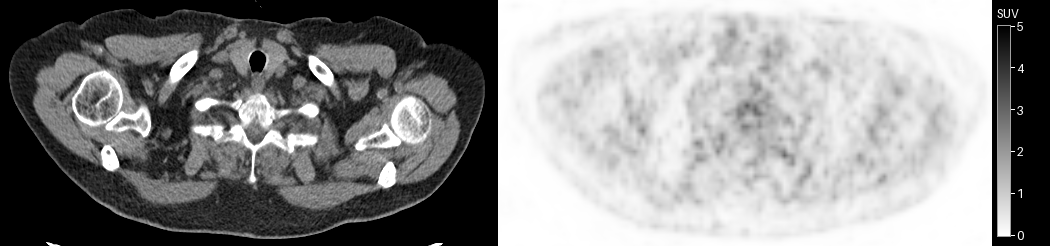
18F-FDG PET/CT, axial view; left: CT; right: PET, darker meaning more uptake.
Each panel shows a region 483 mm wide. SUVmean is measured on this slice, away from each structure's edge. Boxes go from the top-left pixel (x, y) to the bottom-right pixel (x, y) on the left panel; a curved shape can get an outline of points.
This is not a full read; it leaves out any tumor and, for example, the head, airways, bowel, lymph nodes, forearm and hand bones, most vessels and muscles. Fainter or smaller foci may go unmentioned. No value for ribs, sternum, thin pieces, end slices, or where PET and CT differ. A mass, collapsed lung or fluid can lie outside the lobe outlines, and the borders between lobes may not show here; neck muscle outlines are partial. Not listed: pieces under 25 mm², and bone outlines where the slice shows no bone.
Lower neck and top of the chest.
| Structure | Location | Uptake |
|---|---|---|
| left lobe of the thyroid | (262, 42) to (286, 78) | mean SUV 1.5 |
| right lobe of the thyroid | (231, 41) to (254, 74) | mean SUV 1.1 |
| left paraspinal muscles | (258, 146) to (288, 179) | mean SUV 0.9 |
| right paraspinal muscles | (215, 141) to (246, 173) | mean SUV 1.0 |
| left clavicle | (308, 56) to (333, 86) | mean SUV 1.3 |
| right clavicle | (169, 50) to (197, 83) | mean SUV 0.7 |
| left humerus | (389, 97) to (430, 144) | mean SUV 0.6 |
| right humerus | (72, 71) to (122, 126) | mean SUV 0.6 |
| left scapula | (356, 123) to (403, 150) and (378, 161) to (396, 187) | mean SUV 1.1 |
| right scapula | (103, 106) to (150, 136) and (101, 145) to (118, 170) | mean SUV 1.1 |
| vertebrae (parts of two levels) | (240, 100) to (271, 125) and outline (233, 126) (240, 126) (252, 146) (262, 143) (270, 130) (276, 130) (289, 141) (292, 151) (271, 140) (258, 146) (252, 163) (254, 180) (250, 180) (252, 149) (242, 140) (215, 140) (221, 132) | mean SUV 2.2 |
| right ribs | (197, 98) to (217, 109) and (233, 101) to (240, 107) and (193, 126) to (222, 134) | - |
| left ribs | (298, 104) to (317, 116) and (286, 135) to (316, 145) | - |